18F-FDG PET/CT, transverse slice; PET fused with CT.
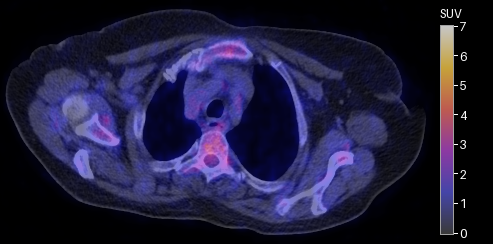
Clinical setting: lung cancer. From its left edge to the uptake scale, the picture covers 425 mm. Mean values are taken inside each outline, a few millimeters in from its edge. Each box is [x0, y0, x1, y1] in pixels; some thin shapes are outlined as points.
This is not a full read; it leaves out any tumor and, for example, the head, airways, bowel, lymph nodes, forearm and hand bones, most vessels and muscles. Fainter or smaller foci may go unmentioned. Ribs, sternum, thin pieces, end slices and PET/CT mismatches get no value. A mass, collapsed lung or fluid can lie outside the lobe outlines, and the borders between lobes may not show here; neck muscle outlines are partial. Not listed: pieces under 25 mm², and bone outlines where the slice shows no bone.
The slice passes through the chest.
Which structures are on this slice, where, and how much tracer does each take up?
The left upper lobe is at [228, 67, 296, 179], SUVmean 0.5. Right upper lobe, [144, 74, 199, 159], SUVmean 0.5. Left deep back muscles, [212, 177, 243, 199], SUVmean 0.9. Right deep back muscles, [174, 171, 202, 191], SUVmean 0.9. Right humerus [61, 94, 92, 126]: SUVmean 0.7. Left scapula, outline 341,150 352,154 352,162 335,170 322,193 325,210 314,214 310,209 311,199 302,197 283,211 280,203 320,181 326,174 330,157, SUVmean 1.7. The right scapula is at [73, 112, 118, 145] and [73, 149, 92, 178], SUVmean 1.6. Sternum at [197, 39, 250, 69]. The vertebra is at [177, 131, 239, 180], SUVmean 2.7. Right ribs: [164, 60, 180, 80] and [134, 114, 143, 137] and outline 194,145 194,151 184,156 176,167 165,171 155,170 154,163 157,161 179,158 186,154. The left ribs are at outline 278,63 287,72 293,84 305,123 307,134 300,147 295,104 288,83 277,70 and outline 243,169 258,180 279,183 280,187 276,190 260,190 249,183 245,177 240,176 239,174.